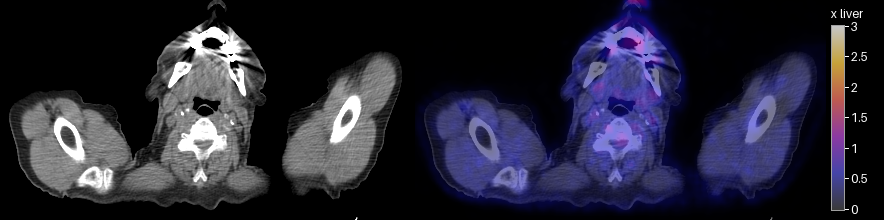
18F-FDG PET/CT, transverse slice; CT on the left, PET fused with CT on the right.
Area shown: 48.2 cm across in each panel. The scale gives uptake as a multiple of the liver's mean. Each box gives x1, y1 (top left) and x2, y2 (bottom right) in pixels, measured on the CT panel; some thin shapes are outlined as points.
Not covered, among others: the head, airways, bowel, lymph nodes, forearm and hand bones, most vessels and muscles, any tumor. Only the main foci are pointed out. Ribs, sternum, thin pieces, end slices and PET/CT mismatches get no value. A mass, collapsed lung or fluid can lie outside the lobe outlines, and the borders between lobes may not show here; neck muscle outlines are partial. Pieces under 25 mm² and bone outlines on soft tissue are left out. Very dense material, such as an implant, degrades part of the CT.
Level of the middle cervical spine.
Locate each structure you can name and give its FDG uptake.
Left deep back muscles (part) x1=208 y1=155 x2=226 y2=177: mean uptake 0.6 times the liver's. Right deep back muscles (part) x1=172 y1=155 x2=192 y2=176: mean uptake 0.4 times the liver's. The right clavicle is at x1=103 y1=170 x2=111 y2=187. Left humerus x1=331 y1=96 x2=360 y2=141: mean uptake 0.4 times the liver's. The right humerus is at x1=55 y1=118 x2=84 y2=160, mean uptake 0.2 times the liver's. Right scapula: x1=80 y1=167 x2=102 y2=186. Cervical vertebrae (parts of three levels) at x1=193 y1=118 x2=213 y2=133 and x1=178 y1=127 x2=226 y2=159 and x1=194 y1=169 x2=205 y2=181.